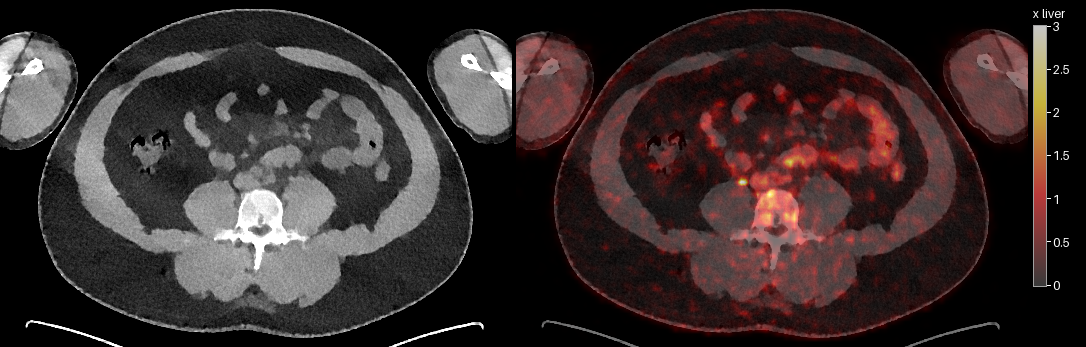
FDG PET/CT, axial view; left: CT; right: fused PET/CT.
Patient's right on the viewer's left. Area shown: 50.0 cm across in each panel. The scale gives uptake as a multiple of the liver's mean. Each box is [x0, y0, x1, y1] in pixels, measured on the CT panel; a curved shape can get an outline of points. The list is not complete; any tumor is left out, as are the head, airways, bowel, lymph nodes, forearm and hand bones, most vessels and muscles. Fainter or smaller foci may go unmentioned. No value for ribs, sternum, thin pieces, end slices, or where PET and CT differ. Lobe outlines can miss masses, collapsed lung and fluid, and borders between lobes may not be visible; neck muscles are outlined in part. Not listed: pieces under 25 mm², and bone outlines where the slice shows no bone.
Abdomen.
| Structure | Location | Uptake |
|---|---|---|
| left common iliac artery | [264, 172, 274, 182] | - |
| right common iliac artery | [251, 166, 262, 176] | - |
| IVC | [236, 175, 258, 187] | - |
| left paraspinal muscles | [263, 243, 334, 301] | about 0.3 x liver |
| right paraspinal muscles | [178, 242, 253, 298] | about 0.3 x liver |
| left psoas muscle | [283, 179, 331, 233] | about 0.2 x liver |
| right psoas muscle | [189, 182, 237, 228] | about 0.2 x liver |
| vertebra | outline 253,191 275,194 281,207 281,226 288,233 304,239 287,243 269,241 261,251 257,272 253,272 256,256 252,242 242,241 240,236 234,240 224,238 227,231 234,230 238,223 239,207 245,194 | about 1.1 x liver |
There is increased uptake at [223, 179, 230, 184] (peak above the display maximum of 3 x liver).